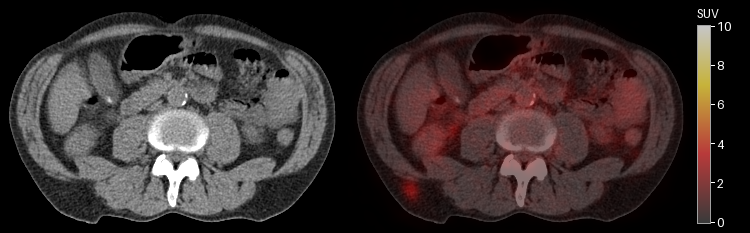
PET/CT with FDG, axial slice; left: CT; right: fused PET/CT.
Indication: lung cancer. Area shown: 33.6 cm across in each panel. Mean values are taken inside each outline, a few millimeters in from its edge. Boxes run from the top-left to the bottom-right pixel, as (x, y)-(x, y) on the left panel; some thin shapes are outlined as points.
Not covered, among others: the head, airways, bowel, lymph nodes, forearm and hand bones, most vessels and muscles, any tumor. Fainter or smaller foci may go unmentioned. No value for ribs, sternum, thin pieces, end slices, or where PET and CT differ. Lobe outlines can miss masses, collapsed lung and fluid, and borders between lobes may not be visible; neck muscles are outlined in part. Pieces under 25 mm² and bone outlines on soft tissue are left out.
Abdominal level.
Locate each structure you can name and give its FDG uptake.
| Structure | Location | Uptake |
|---|---|---|
| gallbladder | (90, 54)-(112, 91) | mean SUV 0.8 |
| left kidney | (247, 128)-(258, 140) | - |
| right kidney | (65, 128)-(93, 154) | mean SUV 1.6 |
| liver | (48, 63)-(90, 133) | - |
| pancreas | (151, 80)-(161, 85) | - |
| stomach with its contents | (122, 35)-(192, 74) | mean SUV 0.3 |
| aorta | (167, 88)-(187, 105) | mean SUV 1.7 |
| left paraspinal muscles | (182, 174)-(247, 213) | mean SUV 0.5 |
| right paraspinal muscles | (99, 172)-(166, 213) | mean SUV 0.5 |
| left psoas muscle | (210, 114)-(238, 162) | mean SUV 0.7 |
| right psoas muscle | (113, 115)-(146, 159) | mean SUV 0.8 |
| vertebrae (parts of two levels) | (148, 132)-(159, 148) and (194, 134)-(206, 148) and (151, 155)-(164, 174) and (190, 158)-(198, 176) and outline (164, 160) (174, 172) (185, 161) (189, 161) (195, 177) (191, 179) (185, 174) (179, 180) (173, 205) (168, 200) (170, 180) (166, 174) (159, 173) (160, 163) | mean SUV 0.8 |